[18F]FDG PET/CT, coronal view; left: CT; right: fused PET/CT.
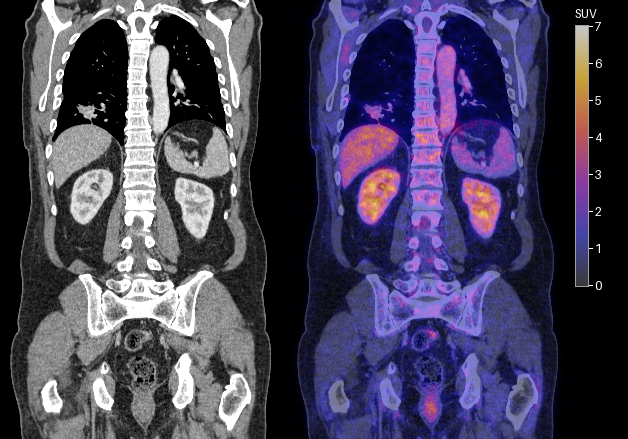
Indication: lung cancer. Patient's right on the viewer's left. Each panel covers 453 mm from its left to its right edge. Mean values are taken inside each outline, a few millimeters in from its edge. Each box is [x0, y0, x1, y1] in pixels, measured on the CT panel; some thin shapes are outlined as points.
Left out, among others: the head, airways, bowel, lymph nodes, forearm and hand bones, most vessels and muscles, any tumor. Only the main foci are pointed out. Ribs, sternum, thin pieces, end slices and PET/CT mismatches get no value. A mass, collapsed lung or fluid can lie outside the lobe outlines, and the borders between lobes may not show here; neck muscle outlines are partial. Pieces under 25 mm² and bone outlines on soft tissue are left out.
The plane lies in the back part of the trunk.
On this slice:
- Left kidney: [174, 177, 213, 237]; SUVmean 3.8, similar to the liver
- Right kidney: [70, 169, 112, 223]; SUVmean 4.1, above the liver
- Liver: [52, 124, 111, 187]; SUVmean 3.5
- Left lower lobe: [167, 70, 225, 131] and [168, 66, 173, 73]; SUVmean 0.9, well below the liver
- Right lower lobe: outline 126,66 126,100 122,143 106,129 96,125 102,119 109,119 118,108 110,98 103,95 95,97 88,95 72,100 68,106 69,113 75,119 86,123 70,125 61,130 52,140 56,131 60,105 65,94 94,84; SUVmean 0.9, well below the liver
- Left upper lobe: [155, 15, 220, 95]; SUVmean 0.8, well below the liver
- Right upper lobe: [62, 19, 126, 95]; SUVmean 0.7, well below the liver
- Spleen: [164, 128, 228, 178]; SUVmean 2.3, below the liver
- Aorta: [149, 46, 169, 133]; SUVmean 2.8, below the liver
- Portal and splenic vein: [193, 161, 198, 166]
- Pulmonary artery: [176, 79, 182, 86]
- Left deep back muscles: [144, 0, 161, 8]
- Right deep back muscles: [116, 0, 133, 13]; SUVmean 2.2
- Left gluteus maximus: [231, 340, 250, 361]
- Right gluteus maximus: [29, 312, 70, 387] and [52, 418, 81, 438]; SUVmean 0.7
- Left gluteus medius: [197, 280, 245, 370]; SUVmean 0.7
- Right gluteus medius: [61, 279, 86, 332]; SUVmean 0.7
- Left psoas: [155, 192, 176, 260]; SUVmean 0.8
- Right psoas: [103, 190, 122, 259]; SUVmean 0.9
- Left ilium: [171, 270, 211, 334]; SUVmean 1.6
- Left hip bone: [172, 354, 192, 407]; SUVmean 1.3
- Right ilium: [79, 274, 108, 334]; SUVmean 1.5
- Right ischium: [93, 377, 112, 409]; SUVmean 1.2
- Right hip bone: [101, 362, 107, 374]
- Sacrum: [101, 289, 177, 327]; SUVmean 1.6
- Left clavicle: [202, 0, 216, 3]
- Left femur: [218, 373, 250, 429]; SUVmean 0.6
- Right femur: [41, 380, 61, 412]; SUVmean 0.4
- Left scapula: outline 207,9 220,19 230,18 227,42 228,53 236,72 239,90 236,107 232,105 231,100 231,79 227,60 226,39 221,29 207,18 and [231, 0, 247, 6]; SUVmean 1.1
- Right scapula: outline 44,0 52,0 55,15 62,22 69,20 70,25 62,29 55,37 50,59 50,81 45,96 44,108 40,110 40,97 48,83 49,60 54,38 54,30 43,10 42,2; SUVmean 0.9
- Vertebrae (parts of 17 levels): [134, 0, 143, 9] and [127, 4, 159, 20] and [116, 6, 123, 12] and [129, 19, 150, 37] and [129, 40, 148, 53] and [129, 54, 147, 68] and [127, 69, 145, 82] and [127, 84, 147, 97] and [126, 99, 147, 112] and [126, 114, 149, 128] and [125, 129, 153, 145] and [124, 148, 154, 164] and [123, 169, 155, 186] and [124, 190, 155, 209] and [124, 210, 152, 229] and [145, 236, 153, 246] and [121, 237, 131, 247] and [116, 257, 131, 269] and [146, 259, 161, 269] and [106, 279, 130, 291] and [126, 279, 172, 297]; SUVmean 2.6
- Right ribs: [95, 9, 107, 16] and [118, 20, 126, 28] and [70, 34, 79, 43] and [127, 36, 129, 41] and [62, 51, 69, 63] and [56, 69, 63, 80] and [54, 84, 61, 95] and [54, 97, 60, 108] and [50, 119, 55, 131] and [46, 144, 51, 157] and [48, 171, 51, 183] and [52, 205, 55, 214]
- Left ribs: outline 163,4 180,9 188,16 192,17 196,25 180,15 163,10 and [151, 21, 156, 28] and [206, 39, 213, 48] and [214, 57, 220, 67] and [218, 74, 223, 83] and [220, 89, 226, 99] and [223, 104, 230, 115] and [226, 124, 231, 136] and [230, 152, 234, 166] and [231, 184, 234, 194] and [223, 212, 226, 218]
On PET there is increased uptake at [192, 211, 200, 214], in or next to the left kidney (peak SUV 5.6 in this picture). On PET there is increased uptake at [82, 184, 86, 189] and [86, 200, 89, 204], in or next to the right kidney (highest among them: peak SUV 5.7 in this picture).